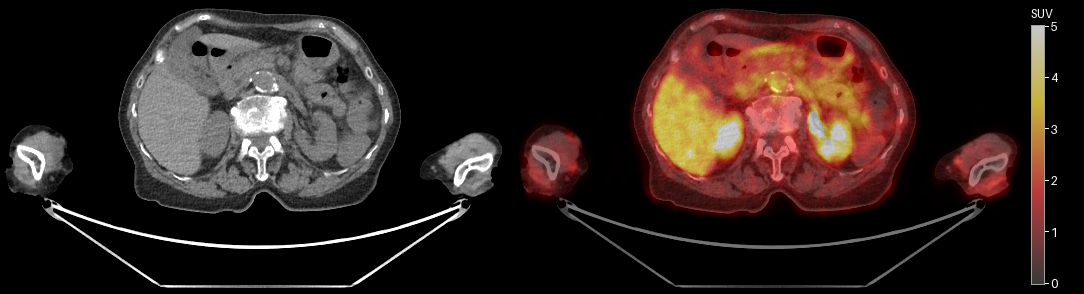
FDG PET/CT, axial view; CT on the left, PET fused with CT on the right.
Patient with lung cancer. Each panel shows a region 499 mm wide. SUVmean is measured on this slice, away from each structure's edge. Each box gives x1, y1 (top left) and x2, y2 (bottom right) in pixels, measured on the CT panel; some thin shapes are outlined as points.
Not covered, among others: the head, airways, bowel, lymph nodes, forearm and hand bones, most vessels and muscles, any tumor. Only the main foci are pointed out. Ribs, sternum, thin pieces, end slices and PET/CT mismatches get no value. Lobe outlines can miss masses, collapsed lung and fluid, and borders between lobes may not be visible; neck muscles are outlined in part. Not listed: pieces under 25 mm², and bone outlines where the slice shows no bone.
The slice passes through the abdomen.
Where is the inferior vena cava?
At x1=224 y1=82 x2=242 y2=98.
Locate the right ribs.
At x1=156 y1=54 x2=161 y2=62 and x1=137 y1=77 x2=142 y2=87 and x1=132 y1=104 x2=136 y2=116 and x1=175 y1=176 x2=188 y2=180.
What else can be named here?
Left deep back muscles: x1=269 y1=156 x2=328 y2=194; SUVmean 1.0
Liver: x1=138 y1=61 x2=210 y2=174 and x1=197 y1=33 x2=257 y2=49; SUVmean 3.2
Left psoas: x1=286 y1=120 x2=290 y2=133
Left kidney: x1=295 y1=112 x2=336 y2=160; SUVmean 4.5
Gallbladder: x1=166 y1=45 x2=202 y2=87; SUVmean 1.5
Pancreas: x1=234 y1=52 x2=273 y2=77 and x1=297 y1=65 x2=307 y2=71; SUVmean 2.0
Right kidney: x1=200 y1=112 x2=228 y2=155; above SUV 5, the top of the scale
Aorta: x1=252 y1=70 x2=276 y2=91; SUVmean 3.0
Left humerus: x1=455 y1=154 x2=491 y2=184; SUVmean 0.5
Left ribs: x1=366 y1=68 x2=372 y2=77 and x1=378 y1=86 x2=382 y2=94 and x1=385 y1=110 x2=388 y2=121 and x1=367 y1=147 x2=376 y2=157
Stomach: x1=298 y1=35 x2=339 y2=80; SUVmean 1.3
Right deep back muscles: x1=193 y1=161 x2=254 y2=194; SUVmean 1.0
Right humerus: x1=17 y1=145 x2=44 y2=179; SUVmean 0.5
Vertebrae (parts of two levels): x1=231 y1=96 x2=285 y2=131 and x1=270 y1=136 x2=282 y2=152 and x1=239 y1=139 x2=250 y2=158 and x1=249 y1=147 x2=273 y2=180; SUVmean 1.9
On PET there is increased uptake at x1=293 y1=111 x2=308 y2=136, x1=307 y1=140 x2=318 y2=154 and x1=317 y1=125 x2=329 y2=138, in or next to the left kidney (brightest of these: peak above SUV 5, the top of the scale). Increased uptake in or close to the right kidney lies at x1=200 y1=122 x2=223 y2=147; peak above SUV 5, the top of the scale.